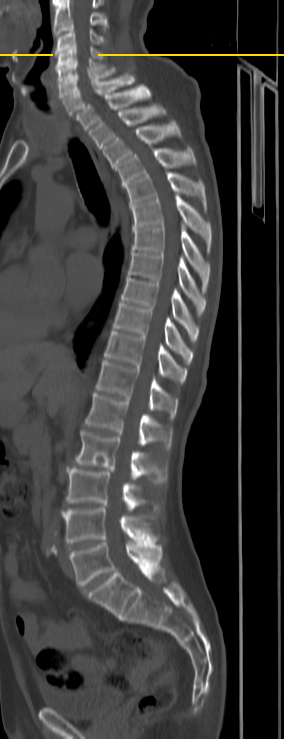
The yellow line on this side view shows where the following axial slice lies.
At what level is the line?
The line runs through the body of C4.
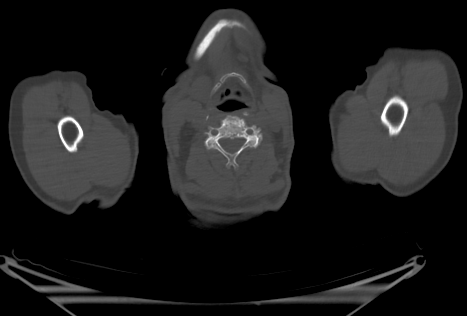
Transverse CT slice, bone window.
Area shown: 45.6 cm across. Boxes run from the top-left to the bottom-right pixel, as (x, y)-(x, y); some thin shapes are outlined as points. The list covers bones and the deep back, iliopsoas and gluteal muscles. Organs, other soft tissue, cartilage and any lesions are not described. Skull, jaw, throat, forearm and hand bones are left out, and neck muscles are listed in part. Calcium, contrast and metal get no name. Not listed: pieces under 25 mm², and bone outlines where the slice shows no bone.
Structures:
C4: (205, 117)-(259, 166)
Left humerus: (381, 95)-(408, 135)
Right humerus: (57, 115)-(83, 152)